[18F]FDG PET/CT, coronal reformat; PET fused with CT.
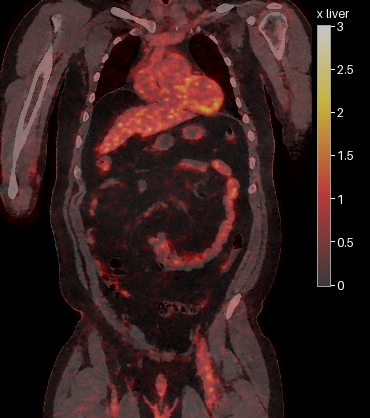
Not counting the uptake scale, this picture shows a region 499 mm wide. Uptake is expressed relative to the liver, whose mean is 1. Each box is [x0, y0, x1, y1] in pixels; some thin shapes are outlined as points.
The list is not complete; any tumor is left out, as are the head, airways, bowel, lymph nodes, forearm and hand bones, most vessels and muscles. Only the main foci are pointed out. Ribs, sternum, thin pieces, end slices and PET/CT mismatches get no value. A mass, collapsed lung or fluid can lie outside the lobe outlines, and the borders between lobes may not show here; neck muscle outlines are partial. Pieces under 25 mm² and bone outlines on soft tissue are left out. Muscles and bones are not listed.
The plane lies in the front part of the trunk.
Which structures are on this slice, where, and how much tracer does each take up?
Anatomy and uptake:
Liver: [99, 103, 195, 152]; here 1.1 times the whole liver's mean
Right middle lobe: [94, 70, 127, 99]; mean uptake 0.2 times the liver's
Left upper lobe: outline 194,34 209,36 216,45 228,68 229,82 240,118 234,114 231,96 225,92 217,80 204,72 194,58 189,47; mean uptake 0.2 times the liver's
Right upper lobe: [101, 35, 139, 72]; mean uptake 0.2 times the liver's
Stomach: [182, 124, 205, 138] and [152, 133, 173, 149]; mean uptake 0.3 times the liver's
Left thyroid lobe: [165, 3, 178, 17]
Right thyroid lobe: [154, 6, 164, 15]
Myocardium: [175, 75, 222, 114]; mean uptake 1.3 times the liver's
Right atrium: [133, 66, 157, 99]; mean uptake 0.9 times the liver's
Left ventricle: [188, 80, 217, 109]; mean uptake 1.0 times the liver's
Right ventricle: [154, 68, 190, 108]; mean uptake 0.9 times the liver's
Aorta: [149, 48, 167, 83]; mean uptake 0.9 times the liver's
Left external iliac or femoral artery: [200, 337, 209, 364]
Left external iliac or femoral vein: [196, 349, 204, 368]
Pulmonary artery: [166, 54, 187, 68]; mean uptake 0.8 times the liver's